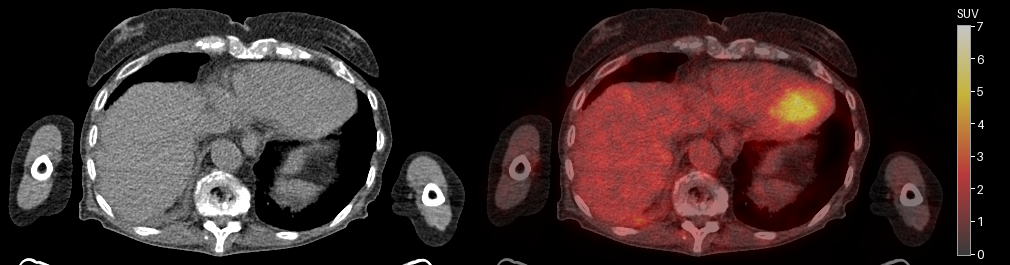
PET/CT with FDG, axial view; left: CT; right: fused PET/CT.
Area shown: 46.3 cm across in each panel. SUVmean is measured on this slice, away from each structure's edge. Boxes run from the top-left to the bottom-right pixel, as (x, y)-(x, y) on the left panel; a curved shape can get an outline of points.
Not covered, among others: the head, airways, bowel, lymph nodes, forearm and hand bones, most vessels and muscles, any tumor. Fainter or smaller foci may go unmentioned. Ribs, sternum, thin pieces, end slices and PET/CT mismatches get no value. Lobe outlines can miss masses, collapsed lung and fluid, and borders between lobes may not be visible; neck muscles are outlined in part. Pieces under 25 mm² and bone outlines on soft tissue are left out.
Lower chest and upper abdomen.
[{"structure": "liver", "location": "(97, 81)-(204, 220)", "uptake": "mean SUV 2.0"}, {"structure": "lower lobe of the left lung", "location": "outline (346, 133) (361, 136) (375, 144) (375, 149) (370, 155) (364, 183) (333, 218) (313, 228) (295, 231) (271, 225) (257, 215) (255, 181) (258, 179) (254, 165) (269, 144) (273, 158) (267, 194) (280, 209) (298, 213) (315, 206) (339, 183) (343, 175) (340, 152)", "uptake": "mean SUV 0.5, well below the liver"}, {"structure": "lower lobe of the right lung", "location": "(109, 89)-(122, 100)"}, {"structure": "middle lobe of the right lung", "location": "(118, 53)-(205, 89)", "uptake": "mean SUV 0.4, well below the liver"}, {"structure": "upper lobe of the left lung", "location": "(343, 92)-(376, 143)"}, {"structure": "spleen", "location": "(275, 179)-(322, 203)"}, {"structure": "stomach with its contents", "location": "(282, 144)-(321, 174)"}, {"structure": "heart muscle", "location": "(277, 81)-(353, 134)", "uptake": "mean SUV 3.3, above the liver"}, {"structure": "left ventricle", "location": "(317, 92)-(345, 114)"}, {"structure": "right ventricle", "location": "(231, 64)-(330, 118)", "uptake": "mean SUV 1.8, similar to the liver"}, {"structure": "aorta", "location": "(211, 139)-(241, 169)", "uptake": "mean SUV 1.8, similar to the liver"}, {"structure": "IVC", "location": "(192, 113)-(219, 135)", "uptake": "mean SUV 1.9, similar to the liver"}, {"structure": "left paraspinal muscles", "location": "(226, 229)-(274, 248)", "uptake": "mean SUV 1.0"}, {"structure": "right paraspinal muscles", "location": "(169, 226)-(214, 246)", "uptake": "mean SUV 1.3"}, {"structure": "left humerus", "location": "(422, 183)-(444, 206)", "uptake": "mean SUV 0.4"}, {"structure": "right humerus", "location": "(31, 155)-(52, 180)", "uptake": "mean SUV 0.5"}, {"structure": "sternum", "location": "(233, 42)-(257, 57)"}, {"structure": "vertebrae (parts of two levels)", "location": "(211, 172)-(224, 175) and (197, 176)-(208, 188) and outline (235, 190) (241, 193) (242, 201) (245, 202) (243, 211) (234, 215) (209, 214) (208, 212) (205, 214) (200, 211) (206, 206) (212, 210) (221, 210) (223, 204) (230, 209) (237, 201) and (206, 221)-(213, 225) and (231, 221)-(238, 225) and outline (205, 224) (220, 230) (229, 226) (239, 226) (239, 229) (238, 231) (229, 232) (225, 236) (222, 241) (222, 251) (215, 251) (217, 238) (210, 229) (205, 228)"}, {"structure": "right ribs", "location": "(118, 58)-(142, 75) and (95, 90)-(107, 108) and (89, 125)-(96, 144) and (88, 159)-(94, 178) and (97, 195)-(111, 215) and (134, 227)-(156, 234)"}, {"structure": "left ribs", "location": "(337, 64)-(351, 81) and (368, 90)-(376, 108) and (377, 130)-(382, 148) and (366, 167)-(375, 186) and (331, 204)-(351, 225) and (279, 233)-(298, 238)"}]